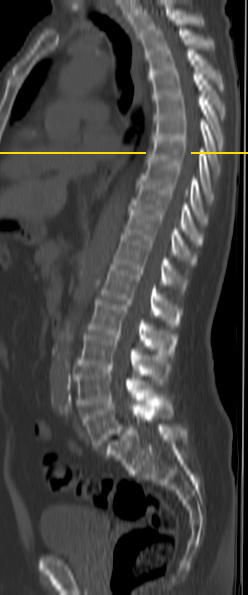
Sagittal CT along the spine; the yellow line, broken over the vertebra, marks the level of the next picture.
The line crosses the T8 vertebral body.
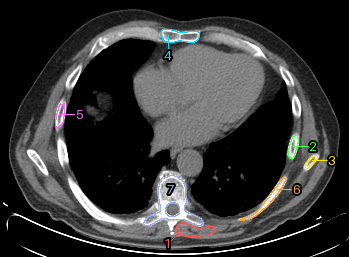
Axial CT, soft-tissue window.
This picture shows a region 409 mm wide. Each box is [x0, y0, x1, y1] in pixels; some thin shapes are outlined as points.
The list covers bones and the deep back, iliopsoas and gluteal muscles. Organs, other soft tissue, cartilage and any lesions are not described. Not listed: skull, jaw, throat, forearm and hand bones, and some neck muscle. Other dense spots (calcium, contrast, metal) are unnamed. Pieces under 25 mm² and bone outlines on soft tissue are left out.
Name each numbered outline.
1: left deep back muscles
2: left 7th rib
3: left scapula
4: sternum
5: right 6th rib
6: left 8th rib
7: T8 vertebra
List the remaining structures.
Part of T7: [168, 221, 176, 229]
Left 4th rib: [257, 48, 264, 56]
Left 5th rib: [280, 69, 293, 85]
Left 6th rib: [292, 97, 300, 116]
Right 4th rib: [90, 45, 95, 53]
Right 5th rib: [66, 68, 80, 88]
Right 7th rib: [58, 141, 68, 165]
Right 8th rib: outline 70,182 97,210 123,223 106,221 93,216 79,201 and [151, 204, 157, 210] and [136, 218, 143, 222]
Right scapula: [27, 150, 46, 174]
Right deep back muscles: [135, 222, 167, 236]